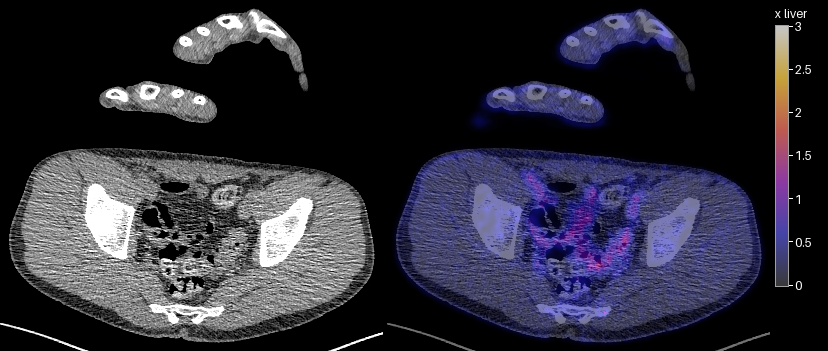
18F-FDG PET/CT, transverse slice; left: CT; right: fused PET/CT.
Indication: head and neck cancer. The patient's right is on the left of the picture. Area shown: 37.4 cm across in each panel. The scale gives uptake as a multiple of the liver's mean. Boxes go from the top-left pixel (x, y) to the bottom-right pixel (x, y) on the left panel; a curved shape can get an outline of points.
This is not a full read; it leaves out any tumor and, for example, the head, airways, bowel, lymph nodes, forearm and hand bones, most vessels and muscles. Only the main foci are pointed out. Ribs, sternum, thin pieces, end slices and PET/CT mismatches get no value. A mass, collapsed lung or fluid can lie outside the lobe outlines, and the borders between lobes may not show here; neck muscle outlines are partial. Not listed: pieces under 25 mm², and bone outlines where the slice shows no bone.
The slice passes through the pelvis.
The left external iliac artery is at (247, 188) to (257, 200). Right external iliac artery at (138, 173) to (147, 183). The left external iliac vein is at (238, 199) to (251, 218). Right external iliac vein: (144, 182) to (155, 198). The left gluteus maximus is at outline (349, 264) (354, 264) (354, 269) (348, 281) (328, 297) (237, 328) (222, 323) (222, 316) (230, 308) (270, 285) (300, 281), mean uptake 0.2 times the liver's. Right gluteus maximus outline (28, 242) (44, 245) (123, 279) (143, 299) (149, 318) (144, 323) (136, 323) (112, 307) (37, 274) (28, 261): mean uptake 0.2 times the liver's. Left gluteus medius, (287, 191) to (358, 277), mean uptake 0.3 times the liver's. The right gluteus medius is at (25, 171) to (75, 254), mean uptake 0.3 times the liver's. Left gluteus minimus, outline (319, 198) (326, 199) (323, 232) (312, 249) (295, 260) (293, 256) (306, 237), mean uptake 0.2 times the liver's. Right gluteus minimus outline (70, 179) (75, 184) (78, 206) (97, 245) (95, 247) (74, 234) (62, 212) (62, 190): mean uptake 0.2 times the liver's. Left iliopsoas, (252, 173) to (312, 218), mean uptake 0.3 times the liver's. Right iliopsoas, (82, 157) to (140, 203), mean uptake 0.3 times the liver's. Left ilium, (259, 198) to (312, 266), mean uptake 0.4 times the liver's. The right ilium and acetabulum are at (85, 184) to (134, 258), mean uptake 0.4 times the liver's. Sacrum (150, 304) to (223, 323): mean uptake 0.5 times the liver's.